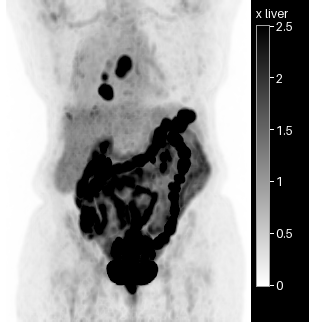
FDG PET of the trunk, maximum intensity projection, anterior view, shoulders to thighs, in inverted gray scale.
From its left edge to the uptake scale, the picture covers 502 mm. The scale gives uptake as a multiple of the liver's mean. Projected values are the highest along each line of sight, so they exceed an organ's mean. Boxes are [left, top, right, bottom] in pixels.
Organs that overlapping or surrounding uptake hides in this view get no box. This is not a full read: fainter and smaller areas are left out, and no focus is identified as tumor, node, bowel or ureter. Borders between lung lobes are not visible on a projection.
| Structure | Location | Uptake |
|---|---|---|
| liver | [52, 101, 158, 190] | around 1.1 on the scale as projected |
| left kidney | [145, 124, 181, 177] | peak above the display maximum of 2.5 x liver |
| right kidney | [83, 129, 115, 187] | peak above the display maximum of 2.5 x liver |
| bladder | [105, 240, 159, 290] | peak above the display maximum of 2.5 x liver |
Focal uptake in the chest, right of the midline, at [97, 82, 114, 100]: peak above the display maximum of 2.5 x liver. A focus of increased uptake lies in the chest, near the midline, at [113, 54, 133, 80]; peak above the display maximum of 2.5 x liver. There is a focus of increased uptake in the right lung field, in or next to the middle lobe of the right lung (peak above the display maximum of 2.5 x liver), at [100, 71, 109, 82].
There is also increased uptake at [75, 109, 196, 263] and [125, 283, 137, 295] on this projection (brightest of these: peak above the display maximum of 2.5 x liver).